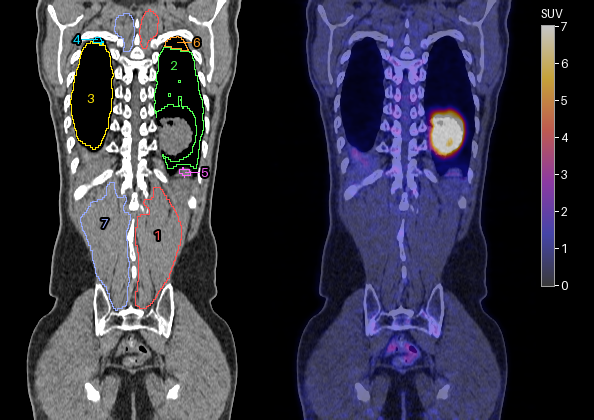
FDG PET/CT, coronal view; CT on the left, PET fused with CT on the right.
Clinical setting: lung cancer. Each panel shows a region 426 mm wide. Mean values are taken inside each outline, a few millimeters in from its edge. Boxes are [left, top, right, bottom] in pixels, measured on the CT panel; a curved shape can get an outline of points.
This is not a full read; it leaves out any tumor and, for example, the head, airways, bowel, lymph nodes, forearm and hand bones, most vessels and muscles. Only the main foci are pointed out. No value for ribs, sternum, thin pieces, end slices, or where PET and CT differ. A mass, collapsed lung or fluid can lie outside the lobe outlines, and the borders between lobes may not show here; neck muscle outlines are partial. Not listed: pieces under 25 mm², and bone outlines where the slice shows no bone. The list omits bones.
The plane lies in the back part of the trunk.
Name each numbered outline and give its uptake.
1: left deep back muscles, SUVmean 0.7
2: left lower lobe, SUVmean 0.5
3: right lower lobe, SUVmean 0.5
4: right upper lobe
5: spleen
6: left upper lobe
7: right deep back muscles, SUVmean 0.7
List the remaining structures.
Left gluteus maximus: [159, 294, 225, 419] and [147, 377, 161, 402]; SUVmean 0.6
Right gluteus maximus: [40, 289, 115, 419]; SUVmean 0.6
Increased uptake in the left lung field, in or next to the left lower lobe covers [159, 109, 194, 156] (peak above SUV 7, the top of the scale).